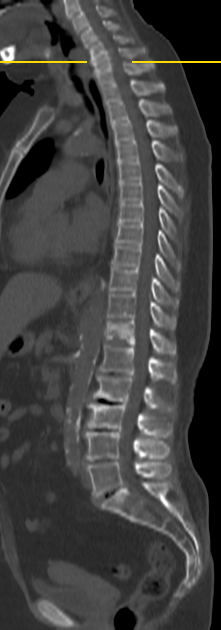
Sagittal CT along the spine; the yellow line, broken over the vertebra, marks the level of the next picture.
Level: C6.
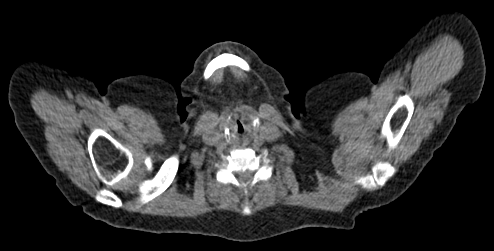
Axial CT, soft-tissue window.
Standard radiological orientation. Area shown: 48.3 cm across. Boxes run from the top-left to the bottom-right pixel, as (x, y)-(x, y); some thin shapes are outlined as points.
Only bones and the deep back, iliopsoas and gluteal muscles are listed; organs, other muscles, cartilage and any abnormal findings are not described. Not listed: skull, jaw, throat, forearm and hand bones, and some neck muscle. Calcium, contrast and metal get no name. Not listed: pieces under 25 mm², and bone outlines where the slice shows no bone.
| Structure | Location |
|---|---|
| C6 | (222, 150)-(269, 171) and (216, 177)-(238, 185) and (252, 175)-(269, 185) |
| part of C7 | (256, 166)-(270, 176) and (218, 170)-(234, 177) |
| left clavicle | (352, 176)-(375, 187) |
| right clavicle | (136, 156)-(177, 201) |
| left humerus | (381, 94)-(413, 150) |
| right humerus | (88, 129)-(133, 186) |
| left scapula | (372, 161)-(394, 184) |
| right scapula | (98, 186)-(120, 207) and (145, 157)-(151, 169) |
| left paraspinal muscles (part) | (254, 181)-(280, 204) |
| right paraspinal muscles (part) | (207, 182)-(237, 206) |